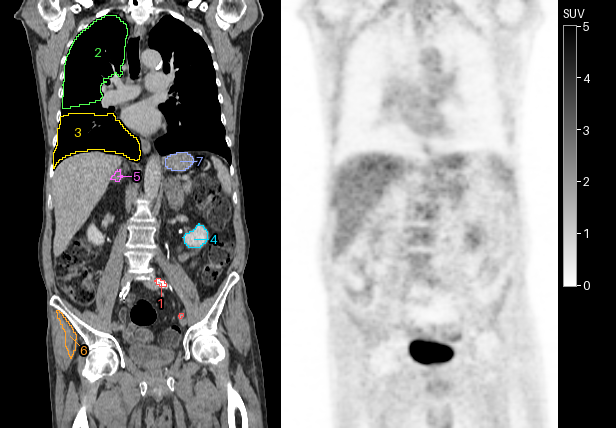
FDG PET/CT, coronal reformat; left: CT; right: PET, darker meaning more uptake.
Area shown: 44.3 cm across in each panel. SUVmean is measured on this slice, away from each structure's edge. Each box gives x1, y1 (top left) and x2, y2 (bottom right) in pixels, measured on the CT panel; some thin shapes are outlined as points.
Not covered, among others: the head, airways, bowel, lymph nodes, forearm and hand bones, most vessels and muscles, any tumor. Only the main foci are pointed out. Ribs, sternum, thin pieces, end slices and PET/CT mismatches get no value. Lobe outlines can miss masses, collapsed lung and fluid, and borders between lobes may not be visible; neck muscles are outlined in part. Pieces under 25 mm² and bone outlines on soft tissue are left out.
The plane lies in the middle of the trunk.
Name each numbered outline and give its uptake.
1: left iliac artery
2: right upper lobe, SUVmean about 0.3
3: right lower lobe, SUVmean about 0.3
4: left kidney, SUVmean about 1.8
5: right adrenal gland
6: right gluteus minimus, SUVmean about 0.8
7: stomach, SUVmean about 2.0
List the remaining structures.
Urinary bladder: x1=127 y1=338 x2=173 y2=365; peak over SUV 5, where the scale ends
Right kidney: x1=87 y1=223 x2=103 y2=243
Liver: x1=52 y1=152 x2=120 y2=256; SUVmean about 2.1
Left lower lobe: x1=156 y1=111 x2=230 y2=162; SUVmean about 0.3
Right middle lobe: x1=62 y1=101 x2=108 y2=115
Left upper lobe: x1=149 y1=17 x2=219 y2=119; SUVmean about 0.3
Pancreas: x1=184 y1=184 x2=188 y2=190
Spleen: x1=210 y1=156 x2=230 y2=192; SUVmean about 1.6
Left atrium: x1=121 y1=101 x2=159 y2=132; SUVmean about 1.4
Aorta: x1=144 y1=156 x2=160 y2=198 and x1=141 y1=51 x2=160 y2=67; SUVmean about 1.6
Right iliac artery: x1=120 y1=283 x2=128 y2=299
Right external iliac artery: x1=119 y1=325 x2=122 y2=329
Left iliac vein: x1=142 y1=278 x2=156 y2=288 and x1=179 y1=317 x2=185 y2=326; SUVmean about 1.7
Right iliac vein: x1=121 y1=272 x2=130 y2=286 and x1=111 y1=321 x2=118 y2=331
Portal and splenic vein: x1=182 y1=175 x2=188 y2=179
Pulmonary artery: x1=107 y1=81 x2=138 y2=104 and x1=146 y1=71 x2=166 y2=91; SUVmean about 1.4
Left gluteus medius: x1=232 y1=289 x2=246 y2=337; SUVmean about 0.7
Right gluteus medius: x1=52 y1=317 x2=63 y2=359; SUVmean about 0.8
Left gluteus minimus: x1=222 y1=293 x2=237 y2=343; SUVmean about 0.6
Left iliopsoas: outline 163,259 183,270 183,273 192,283 197,299 200,302 204,298 213,295 225,280 219,296 202,318 194,324 187,322 184,304 165,275 162,264 and x1=218 y1=372 x2=227 y2=389; SUVmean about 0.8
Right iliopsoas: outline 121,227 124,239 119,284 109,313 108,331 99,331 78,318 68,309 66,304 70,304 79,312 95,311 98,285 104,268 107,266 113,242 and x1=85 y1=389 x2=93 y2=403; SUVmean about 1.0
Left ilium and acetabulum: outline 231,272 236,272 238,279 228,289 221,311 216,319 214,333 201,335 197,341 189,343 187,347 189,356 184,358 184,336 187,330 192,325 202,321 210,311 215,300 220,296; SUVmean about 1.0
Left pubic bone: x1=167 y1=377 x2=173 y2=391
Right ilium and acetabulum: outline 53,295 59,297 66,309 88,327 99,332 106,332 116,340 122,353 123,367 121,367 121,360 116,359 110,352 106,350 90,352 90,349 86,348 84,338 74,328 68,317 51,305 50,298; SUVmean about 0.9
Right inferior pubic (ischiopubic) ramus: x1=139 y1=381 x2=146 y2=395
Left clavicle: x1=189 y1=0 x2=200 y2=8
Right clavicle: x1=74 y1=0 x2=91 y2=7
Left femur: x1=192 y1=336 x2=224 y2=365 and x1=228 y1=383 x2=247 y2=427; SUVmean about 0.4
Right femur: x1=82 y1=345 x2=117 y2=382 and x1=73 y1=404 x2=87 y2=427; SUVmean about 0.4
Left humerus: x1=217 y1=0 x2=245 y2=23; SUVmean about 0.3
Right humerus: x1=38 y1=0 x2=60 y2=22; SUVmean about 0.4
Left scapula: x1=215 y1=13 x2=229 y2=29 and x1=200 y1=2 x2=206 y2=10; SUVmean about 0.9
Right scapula: x1=48 y1=8 x2=66 y2=31 and x1=70 y1=4 x2=80 y2=12; SUVmean about 0.9
Vertebrae (parts of five levels): x1=129 y1=0 x2=132 y2=5 and x1=137 y1=0 x2=150 y2=7 and x1=156 y1=0 x2=161 y2=3 and x1=130 y1=6 x2=148 y2=20 and x1=130 y1=199 x2=153 y2=221 and x1=125 y1=225 x2=155 y2=247 and x1=125 y1=252 x2=152 y2=271; SUVmean about 1.8
Right ribs: x1=124 y1=8 x2=127 y2=10 and x1=96 y1=9 x2=108 y2=18 and x1=77 y1=24 x2=86 y2=31 and x1=67 y1=41 x2=72 y2=46 and x1=60 y1=56 x2=65 y2=63 and x1=60 y1=73 x2=63 y2=80 and x1=59 y1=88 x2=61 y2=97 and x1=57 y1=111 x2=59 y2=121 and x1=53 y1=135 x2=56 y2=147 and x1=50 y1=163 x2=52 y2=175 and x1=48 y1=195 x2=50 y2=207
Left ribs: x1=170 y1=11 x2=183 y2=20 and x1=194 y1=30 x2=200 y2=35 and x1=208 y1=45 x2=211 y2=52 and x1=214 y1=62 x2=216 y2=68 and x1=215 y1=79 x2=219 y2=85 and x1=218 y1=94 x2=222 y2=102 and x1=220 y1=115 x2=225 y2=125 and x1=226 y1=137 x2=230 y2=145 and x1=231 y1=165 x2=232 y2=174 and x1=233 y1=191 x2=236 y2=202